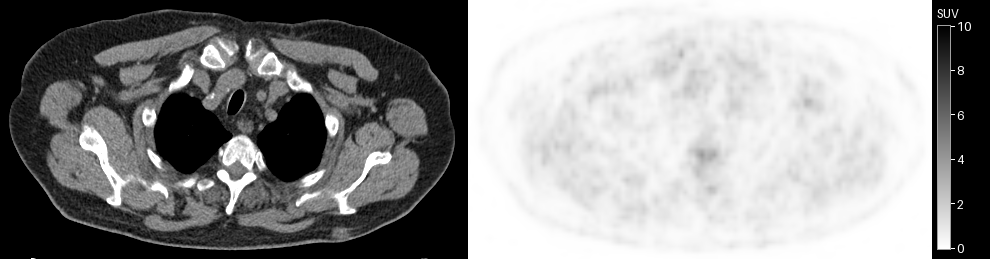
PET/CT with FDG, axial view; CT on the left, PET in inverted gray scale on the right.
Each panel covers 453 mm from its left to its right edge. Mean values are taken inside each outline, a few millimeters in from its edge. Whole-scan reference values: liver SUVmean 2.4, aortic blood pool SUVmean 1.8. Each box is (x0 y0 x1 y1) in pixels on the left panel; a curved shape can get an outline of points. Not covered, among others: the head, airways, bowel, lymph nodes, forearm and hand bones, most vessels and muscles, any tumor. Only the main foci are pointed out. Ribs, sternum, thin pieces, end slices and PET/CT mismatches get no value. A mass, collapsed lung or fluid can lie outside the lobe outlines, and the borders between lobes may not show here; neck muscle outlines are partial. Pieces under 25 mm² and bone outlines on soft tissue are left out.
The slice passes through the thoracic inlet.
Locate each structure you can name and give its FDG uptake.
Anatomy and uptake:
Left lower lobe: (275 171 290 179)
Left upper lobe: (258 94 325 179); SUVmean 0.6, well below the liver
Right upper lobe: (155 96 230 172); SUVmean 0.6, well below the liver
Left deep back muscles: (238 185 268 212); SUVmean 1.0
Right deep back muscles: (197 183 228 210); SUVmean 0.9
Left clavicle: (258 52 284 74); SUVmean 1.6
Right clavicle: (199 44 224 67); SUVmean 1.6
Left scapula: outline 376,151 388,152 390,159 372,166 348,195 346,203 352,212 340,212 335,198 327,195 322,198 318,194 296,205 296,201 306,193 325,193 328,190 339,193 348,188 361,175 368,156; SUVmean 1.4
Right scapula: outline 86,125 94,128 103,139 109,162 121,178 132,175 152,184 157,182 165,187 167,197 160,190 149,190 141,180 135,179 122,187 119,204 108,202 113,189 98,157 80,145 79,138; SUVmean 1.4
Sternum: (217 40 232 53) and (247 44 258 58)
Vertebrae (parts of three levels): (229 136 251 145) and (223 143 254 169) and (218 170 227 175) and outline 217,173 225,176 227,174 231,180 239,180 248,173 256,176 237,193 230,213 226,212 226,207 231,201 231,190 227,182 218,178 and (198 179 213 189); SUVmean 2.7
Right ribs: (169 68 191 92) and (143 110 154 125) and (148 150 161 167) and (183 179 194 186)
Left ribs: (289 73 311 92) and (326 117 338 135) and (256 153 264 168) and (302 171 322 186)